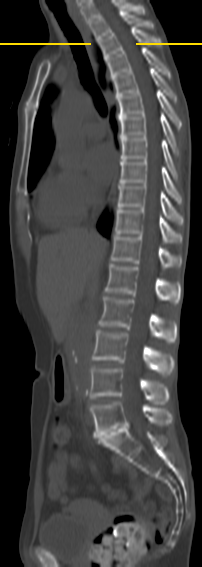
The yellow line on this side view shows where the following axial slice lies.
Level: T3.
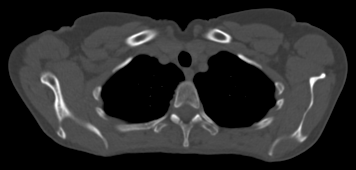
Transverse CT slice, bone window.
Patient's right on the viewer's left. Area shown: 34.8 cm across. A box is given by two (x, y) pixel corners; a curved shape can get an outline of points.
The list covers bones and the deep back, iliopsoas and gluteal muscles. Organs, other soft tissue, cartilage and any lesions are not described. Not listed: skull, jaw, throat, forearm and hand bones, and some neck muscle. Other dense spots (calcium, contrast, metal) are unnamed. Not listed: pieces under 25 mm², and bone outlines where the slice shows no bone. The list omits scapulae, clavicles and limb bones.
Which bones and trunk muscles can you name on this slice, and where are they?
T3 vertebra at (173, 83)-(198, 108) and (172, 120)-(191, 146). Part of T4 at (192, 115)-(217, 134) and (153, 123)-(166, 132) and (170, 115)-(178, 120). The left 1st rib is at (238, 54)-(260, 67). The left 2nd rib is at (275, 82)-(283, 94). The left 3rd rib is at (277, 99)-(282, 109). Left 4th rib at (254, 118)-(273, 129) and (200, 110)-(216, 127). Right 1st rib at (112, 58)-(131, 72). The right 2nd rib is at (94, 87)-(100, 100). The right 3rd rib is at (97, 107)-(106, 118). The right 4th rib is at (118, 117)-(165, 131). Left deep back muscles at (191, 129)-(214, 144). Right deep back muscles: (155, 125)-(180, 143).